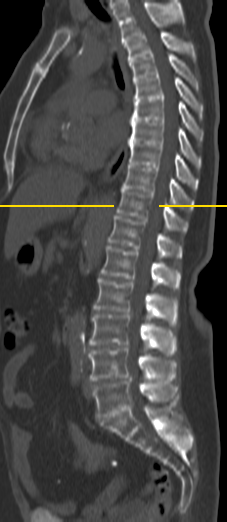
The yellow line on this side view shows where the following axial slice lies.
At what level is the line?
The line runs through the body of T11.
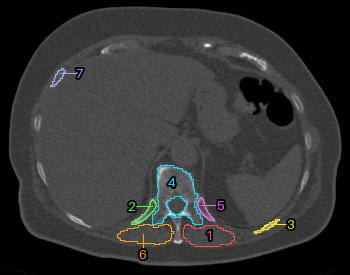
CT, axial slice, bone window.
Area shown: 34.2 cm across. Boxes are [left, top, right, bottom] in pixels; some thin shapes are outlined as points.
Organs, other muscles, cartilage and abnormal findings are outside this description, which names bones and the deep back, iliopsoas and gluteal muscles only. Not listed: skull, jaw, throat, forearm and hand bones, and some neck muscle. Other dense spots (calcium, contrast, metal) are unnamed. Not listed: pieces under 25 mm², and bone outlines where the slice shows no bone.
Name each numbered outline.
1: left deep back muscles
2: right 11th rib
3: left 10th rib
4: T11 vertebra
5: left 11th rib
6: right deep back muscles
7: right 7th rib
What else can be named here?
Part of T10: [174, 222, 182, 243]
Left 6th rib: [254, 59, 267, 70]
Left 7th rib: [292, 93, 302, 110]
Left 8th rib: [306, 131, 310, 147]
Left 9th rib: [300, 170, 308, 190]
Right 8th rib: [35, 114, 40, 129]
Right 9th rib: [37, 162, 46, 184]
Right 10th rib: [66, 213, 89, 227]